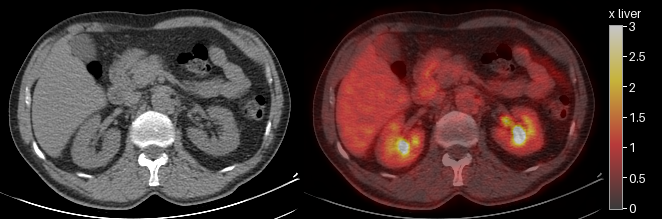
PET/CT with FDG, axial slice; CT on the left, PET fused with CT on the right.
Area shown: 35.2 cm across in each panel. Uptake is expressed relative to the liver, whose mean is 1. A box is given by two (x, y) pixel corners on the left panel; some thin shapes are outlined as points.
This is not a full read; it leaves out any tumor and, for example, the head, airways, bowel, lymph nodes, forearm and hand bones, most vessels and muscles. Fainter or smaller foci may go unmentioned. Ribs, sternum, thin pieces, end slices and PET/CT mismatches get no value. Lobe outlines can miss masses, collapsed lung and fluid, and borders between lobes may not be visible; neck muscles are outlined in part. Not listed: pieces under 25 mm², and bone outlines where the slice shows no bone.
Abdominal level.
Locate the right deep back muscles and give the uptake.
At (88, 166)-(147, 198); mean uptake 0.4 times the liver's.
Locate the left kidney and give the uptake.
At (188, 106)-(238, 155); mean uptake 1.2 times the liver's.
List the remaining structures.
Right psoas: (125, 140)-(132, 155)
Gallbladder: (70, 34)-(96, 60); mean uptake 0.6 times the liver's
Left ribs: (266, 123)-(270, 134) and (222, 166)-(234, 171)
Pancreas: (127, 56)-(161, 87); mean uptake 0.7 times the liver's
Liver: (31, 38)-(106, 156); mean uptake on this slice 1.0 times the whole liver's mean
Left psoas: (175, 137)-(181, 150)
Right ribs: (33, 142)-(42, 157) and (77, 174)-(89, 177)
Inferior vena cava: (124, 91)-(141, 105)
Left deep back muscles: (160, 163)-(219, 195); mean uptake 0.3 times the liver's
Right kidney: (71, 115)-(120, 168); mean uptake 1.3 times the liver's
Aorta: (151, 91)-(170, 110); mean uptake 0.7 times the liver's
Vertebrae (parts of two levels): (162, 153)-(168, 162) and (138, 154)-(145, 163) and (141, 158)-(164, 185)
Increased uptake in or close to the left kidney lies at (200, 118)-(205, 123) and (208, 125)-(221, 144); highest among them: peak over 3 x liver, where the scale ends. On PET there is increased uptake at (92, 139)-(105, 155), in or next to the right kidney (peak over 3 x liver, where the scale ends).